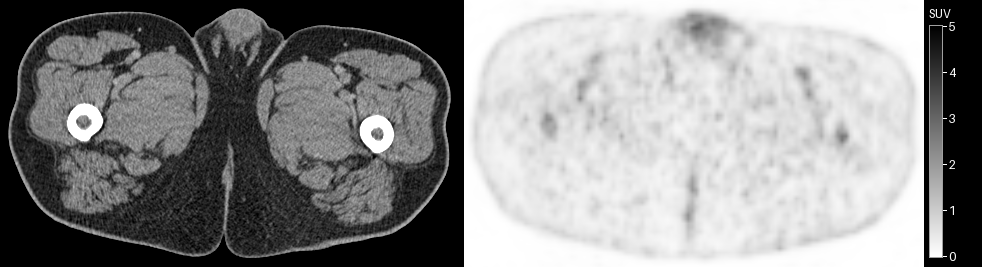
FDG PET/CT, axial view; CT on the left, PET in inverted gray scale on the right.
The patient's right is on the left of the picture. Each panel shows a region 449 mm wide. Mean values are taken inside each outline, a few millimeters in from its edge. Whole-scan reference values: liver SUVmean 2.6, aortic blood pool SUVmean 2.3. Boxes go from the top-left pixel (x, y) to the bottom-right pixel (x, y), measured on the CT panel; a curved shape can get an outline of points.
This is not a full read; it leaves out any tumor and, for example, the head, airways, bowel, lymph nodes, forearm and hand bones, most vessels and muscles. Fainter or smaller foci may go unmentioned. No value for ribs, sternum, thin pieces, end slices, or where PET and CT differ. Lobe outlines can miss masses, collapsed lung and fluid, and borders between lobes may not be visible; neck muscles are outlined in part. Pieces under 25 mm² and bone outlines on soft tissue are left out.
Upper thighs.
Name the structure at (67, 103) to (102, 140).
Right femur, mean SUV 1.3.
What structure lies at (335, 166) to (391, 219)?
Left gluteus maximus, mean SUV 0.5.
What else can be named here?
Left femur: (360, 115) to (393, 152); mean SUV 1.2
Right gluteus maximus: (64, 156) to (115, 205); mean SUV 0.5